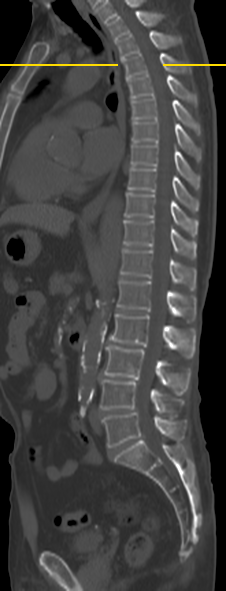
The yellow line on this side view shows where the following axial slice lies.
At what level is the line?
The line crosses the T4 vertebral body.
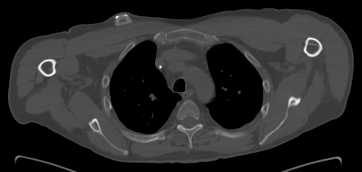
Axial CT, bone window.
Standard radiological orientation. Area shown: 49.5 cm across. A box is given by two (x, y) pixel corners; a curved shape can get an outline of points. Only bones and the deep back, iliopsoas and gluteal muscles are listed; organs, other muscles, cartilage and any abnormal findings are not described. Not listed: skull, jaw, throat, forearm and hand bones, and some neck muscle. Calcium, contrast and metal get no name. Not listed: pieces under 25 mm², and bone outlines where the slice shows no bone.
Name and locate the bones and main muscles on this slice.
Anatomy:
- T4 vertebra: (177, 100)-(199, 119) and outline (197, 124) (202, 126) (193, 133) (191, 137) (191, 147) (189, 146) (187, 134) (178, 130) (177, 125) (183, 126) (185, 129) (191, 129)
- Left 2nd rib: (244, 51)-(259, 65)
- Left 3rd rib: (263, 80)-(268, 91)
- Left 4th rib: (262, 102)-(268, 118)
- Left 5th rib: (214, 129)-(243, 137)
- Right 2nd rib: (119, 42)-(135, 58)
- Right 3rd rib: (102, 75)-(108, 87)
- Right 4th rib: (104, 97)-(111, 114)
- Right 5th rib: (123, 131)-(164, 142)
- Sternum: (164, 28)-(207, 42)
- Left humerus: (303, 37)-(322, 57)
- Right humerus: (38, 59)-(55, 76)
- Left scapula: outline (291, 96) (300, 98) (298, 104) (288, 109) (283, 122) (260, 143) (284, 118)
- Right scapula: outline (93, 118) (98, 121) (103, 135) (112, 144) (118, 146) (119, 149) (125, 150) (126, 153) (110, 146) (110, 143) (101, 134) (91, 128) (89, 122)
- Left deep back muscles: (194, 131)-(215, 145)
- Right deep back muscles: (165, 133)-(186, 146)